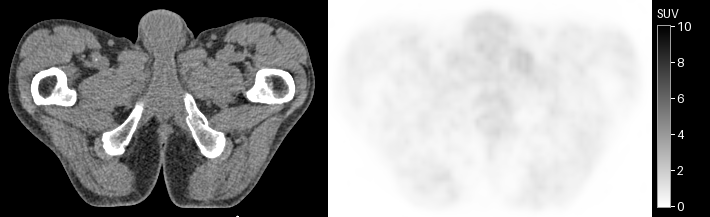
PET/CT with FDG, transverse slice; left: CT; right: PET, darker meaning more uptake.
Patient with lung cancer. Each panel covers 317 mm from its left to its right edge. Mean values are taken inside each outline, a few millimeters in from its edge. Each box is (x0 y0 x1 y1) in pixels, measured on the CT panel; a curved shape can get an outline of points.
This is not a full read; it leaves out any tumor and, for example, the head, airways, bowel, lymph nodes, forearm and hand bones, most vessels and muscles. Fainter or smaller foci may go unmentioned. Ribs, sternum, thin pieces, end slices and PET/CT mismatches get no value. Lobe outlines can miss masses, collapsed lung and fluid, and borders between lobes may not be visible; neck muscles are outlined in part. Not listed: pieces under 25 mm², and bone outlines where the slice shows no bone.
Pelvic level.
Left gluteus maximus outline 272,116 282,117 281,127 247,181 234,192 224,195 195,196 191,188 195,171 200,166 230,159 252,131: SUVmean 0.8. Right gluteus maximus outline 45,117 53,117 71,126 92,156 127,168 130,185 119,192 100,192 91,187 78,175 46,130: SUVmean 0.7. Left inferior pubic (ischiopubic) ramus and ischium, (183 92 225 158), SUVmean 0.4. Right inferior pubic (ischiopubic) ramus and ischium, (102 102 142 155), SUVmean 0.5. The left femur is at (247 68 295 105), SUVmean 0.4. Right femur (31 68 75 106): SUVmean 0.4.